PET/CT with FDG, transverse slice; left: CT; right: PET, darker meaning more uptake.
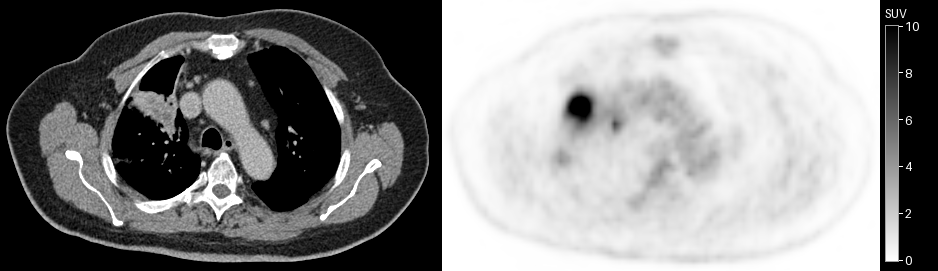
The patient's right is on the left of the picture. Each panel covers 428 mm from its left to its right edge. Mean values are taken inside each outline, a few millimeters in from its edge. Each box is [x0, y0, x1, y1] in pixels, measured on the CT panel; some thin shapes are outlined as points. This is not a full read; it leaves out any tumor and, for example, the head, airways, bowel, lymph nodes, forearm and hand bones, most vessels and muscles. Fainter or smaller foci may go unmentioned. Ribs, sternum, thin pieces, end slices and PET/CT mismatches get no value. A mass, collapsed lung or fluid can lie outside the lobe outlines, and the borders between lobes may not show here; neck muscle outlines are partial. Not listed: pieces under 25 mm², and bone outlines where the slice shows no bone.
Chest.
| Structure | Location | Uptake |
|---|---|---|
| left lower lobe | [252, 175, 325, 209] | SUVmean about 0.8 |
| right lower lobe | [118, 169, 179, 199] | - |
| left upper lobe | [249, 47, 339, 182] | SUVmean about 0.7 |
| right upper lobe | [112, 121, 200, 191] and [141, 57, 182, 93] and [180, 124, 187, 131] | SUVmean about 1.2 |
| aorta | [203, 81, 274, 179] | SUVmean about 3.0 |
| left deep back muscles | [223, 207, 256, 231] | SUVmean about 1.2 |
| right deep back muscles | [181, 204, 213, 226] | SUVmean about 1.5 |
| left scapula | outline 374,159 378,160 380,165 364,174 354,193 321,219 330,206 337,204 351,192 368,163 | - |
| right scapula | outline 67,151 75,151 80,155 83,178 102,196 115,217 121,222 120,224 114,224 104,201 84,184 79,174 78,162 67,157 | - |
| sternum | [208, 35, 237, 58] | - |
| vertebra | outline 221,153 225,153 233,164 236,172 234,194 242,202 228,206 217,217 207,200 198,200 193,205 189,205 188,200 191,193 202,192 208,186 208,170 | SUVmean about 2.9 |
| right ribs | [123, 57, 159, 100] and [104, 155, 116, 185] and outline 204,173 204,184 194,188 186,201 153,213 137,205 149,201 170,200 188,189 | - |
| left ribs | [326, 90, 342, 123] and [331, 152, 348, 189] | - |
There is a focus of increased uptake in the chest, right of the midline, next to the right upper lobe (peak over SUV 10, where the scale ends), at [122, 90, 154, 130]. Focal uptake in the chest, right of the midline, at [169, 114, 179, 131]: peak SUV 7.1 in this picture.